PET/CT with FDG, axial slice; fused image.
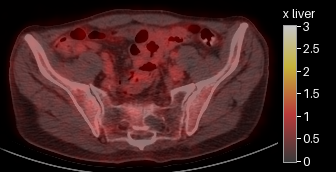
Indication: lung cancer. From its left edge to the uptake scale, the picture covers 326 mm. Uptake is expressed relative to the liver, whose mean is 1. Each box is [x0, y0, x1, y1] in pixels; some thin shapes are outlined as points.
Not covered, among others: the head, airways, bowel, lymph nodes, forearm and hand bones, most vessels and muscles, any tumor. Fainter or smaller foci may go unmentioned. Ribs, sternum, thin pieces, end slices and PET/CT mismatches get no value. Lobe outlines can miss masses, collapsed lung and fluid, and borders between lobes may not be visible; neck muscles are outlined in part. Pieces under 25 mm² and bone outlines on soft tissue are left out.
Pelvis.
| Structure | Location | Uptake |
|---|---|---|
| left iliac artery | [170, 53, 174, 58] | - |
| right iliac artery | [101, 54, 108, 59] | - |
| left iliac vein | [169, 66, 182, 79] | - |
| right iliac vein | [102, 61, 112, 73] | - |
| left deep back muscles | [156, 143, 168, 148] | - |
| right deep back muscles | [112, 141, 132, 149] | - |
| left gluteus maximus | outline 234,112 238,117 229,129 201,141 190,141 204,127 | mean uptake 0.3 times the liver's |
| right gluteus maximus | outline 39,114 45,114 93,137 103,150 86,148 46,130 37,120 | mean uptake 0.3 times the liver's |
| left gluteus medius | outline 255,46 262,56 258,79 242,99 205,122 203,116 207,108 247,68 | mean uptake 0.3 times the liver's |
| right gluteus medius | outline 18,61 37,84 72,106 79,114 81,124 75,125 63,120 26,96 15,76 15,65 | mean uptake 0.3 times the liver's |
| left gluteus minimus | outline 245,35 251,39 251,49 247,61 238,73 221,85 238,64 | - |
| right gluteus minimus | outline 24,49 29,51 38,70 59,87 65,96 47,87 32,75 23,55 | - |
| left iliopsoas | [174, 30, 234, 80] | mean uptake 0.3 times the liver's |
| right iliopsoas | [47, 51, 101, 82] | mean uptake 0.3 times the liver's |
| left ilium | outline 242,23 246,23 247,27 237,64 215,87 196,129 189,135 185,130 185,105 193,93 193,85 215,75 227,64 236,32 | mean uptake 0.6 times the liver's |
| right ilium | outline 26,35 30,35 37,42 57,73 89,86 89,92 100,110 97,136 69,94 40,71 35,56 24,39 | mean uptake 0.6 times the liver's |
| sacrum | [92, 85, 193, 149] | mean uptake 0.5 times the liver's |